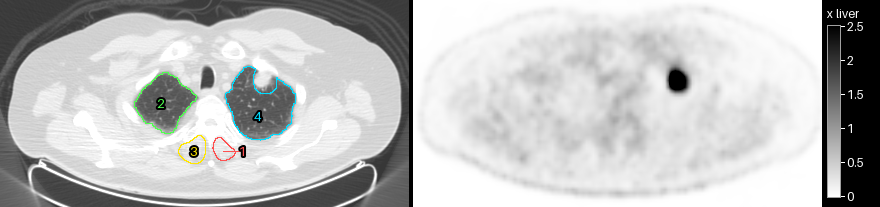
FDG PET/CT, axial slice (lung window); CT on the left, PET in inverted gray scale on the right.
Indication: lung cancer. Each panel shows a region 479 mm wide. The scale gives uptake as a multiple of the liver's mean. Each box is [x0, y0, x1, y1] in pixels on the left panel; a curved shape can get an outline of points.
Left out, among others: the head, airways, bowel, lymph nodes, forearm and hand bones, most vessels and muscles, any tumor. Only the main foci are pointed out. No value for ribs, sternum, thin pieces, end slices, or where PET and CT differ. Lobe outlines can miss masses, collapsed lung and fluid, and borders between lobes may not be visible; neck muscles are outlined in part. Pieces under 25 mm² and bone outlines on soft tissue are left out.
Thoracic level.
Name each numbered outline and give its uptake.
1: left deep back muscles, mean uptake 0.5 times the liver's
2: right upper lobe, mean uptake 0.3 times the liver's
3: right deep back muscles, mean uptake 0.5 times the liver's
4: left upper lobe, mean uptake 0.2 times the liver's
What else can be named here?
Left clavicle: [223, 42, 243, 58]
Right clavicle: [161, 42, 187, 59]
Left scapula: outline 326,120 335,121 336,126 326,129 316,143 299,151 292,158 293,167 283,169 271,161 257,162 263,157 284,157 312,143 319,136
Right scapula: outline 83,111 91,117 96,130 105,139 125,147 154,146 158,150 112,149 108,153 112,165 99,166 97,163 102,158 101,148 85,127 74,123 75,116; mean uptake 0.5 times the liver's
Vertebrae (parts of two levels): [196, 96, 225, 114] and outline 208,115 222,118 223,125 236,143 234,145 221,134 215,134 210,143 203,133 196,134 188,141 183,139 200,116
Right ribs: [136, 70, 156, 89] and [123, 103, 137, 122] and outline 189,123 189,128 182,138 177,141 165,145 152,143 152,141 160,141 173,135
Left ribs: [253, 58, 275, 72] and [296, 85, 305, 102] and [225, 114, 242, 140] and [276, 125, 297, 145]
There is a focus of increased uptake in the left lung field, in or next to the left upper lobe (peak over 2.5 x liver, where the scale ends), at [254, 69, 275, 92].